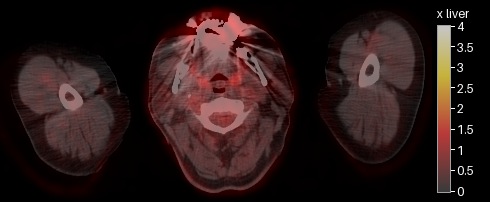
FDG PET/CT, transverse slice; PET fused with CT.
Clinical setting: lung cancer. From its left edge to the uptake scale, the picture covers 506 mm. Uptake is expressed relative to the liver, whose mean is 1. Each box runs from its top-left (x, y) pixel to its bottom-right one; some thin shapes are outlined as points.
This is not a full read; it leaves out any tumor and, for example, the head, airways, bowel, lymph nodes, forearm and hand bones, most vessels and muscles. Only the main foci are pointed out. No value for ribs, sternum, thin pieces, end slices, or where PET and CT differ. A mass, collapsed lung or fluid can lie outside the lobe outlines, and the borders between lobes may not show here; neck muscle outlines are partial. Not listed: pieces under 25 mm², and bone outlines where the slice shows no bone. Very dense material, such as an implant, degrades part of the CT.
Level of the upper cervical spine.
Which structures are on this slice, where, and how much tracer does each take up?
Structures:
Left humerus: (359, 55) to (378, 87); mean uptake 0.2 times the liver's
Right humerus: (60, 84) to (81, 110); mean uptake 0.4 times the liver's
Cervical vertebrae (parts of two levels): (211, 98) to (234, 111) and outline (238, 100) (242, 104) (242, 111) (248, 112) (237, 126) (224, 133) (205, 127) (197, 117) (202, 114) (201, 105) (210, 104) (213, 110) (206, 119) (215, 126) (226, 128) (238, 116) (232, 110) (234, 102)